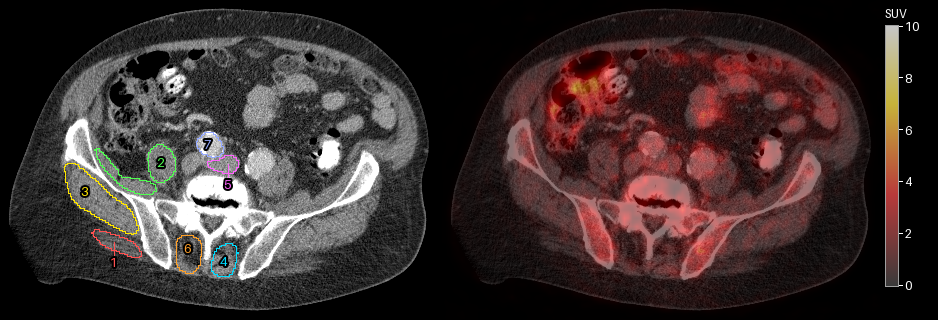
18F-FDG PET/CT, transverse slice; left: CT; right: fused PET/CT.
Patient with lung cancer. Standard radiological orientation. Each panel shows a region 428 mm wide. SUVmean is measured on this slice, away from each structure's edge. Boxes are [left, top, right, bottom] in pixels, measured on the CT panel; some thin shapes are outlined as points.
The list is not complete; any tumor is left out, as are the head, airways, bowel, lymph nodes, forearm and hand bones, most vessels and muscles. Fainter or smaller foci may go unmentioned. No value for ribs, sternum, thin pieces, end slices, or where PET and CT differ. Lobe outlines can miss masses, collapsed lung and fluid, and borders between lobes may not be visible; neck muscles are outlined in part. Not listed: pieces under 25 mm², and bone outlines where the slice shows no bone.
Pelvic level.
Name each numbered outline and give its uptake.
1: right gluteus maximus, SUVmean 0.5
2: right psoas and iliacus, SUVmean 1.0
3: right gluteus medius, SUVmean 0.9
4: left deep back muscles, SUVmean 1.2
5: left iliac vein, SUVmean 2.2
6: right deep back muscles, SUVmean 0.9
7: right iliac artery, SUVmean 2.3
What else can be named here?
Left iliac artery: [245, 151, 272, 177]; SUVmean 2.2
Right common iliac vein: [181, 154, 200, 173]; SUVmean 1.7
Left gluteus maximus: [273, 257, 320, 274]; SUVmean 0.6
Left gluteus medius: [282, 188, 377, 254]; SUVmean 0.9
Left iliacus: outline 350,166 353,166 353,171 346,188 330,202 287,213 277,208 277,203 297,192 315,194 337,180; SUVmean 1.1
Left psoas: [259, 158, 293, 196]; SUVmean 1.2
Left ilium: outline 364,149 378,164 377,176 369,191 352,202 297,220 273,252 269,264 255,276 241,279 237,274 248,246 273,217 303,214 332,203 347,188; SUVmean 2.4
Right ilium: outline 80,117 86,117 93,156 106,176 130,194 147,200 152,198 159,222 169,238 169,268 154,262 145,251 139,221 130,200 113,190 89,168 65,157 68,129; SUVmean 2.3
Sacrum: outline 184,197 210,208 238,208 246,203 248,208 272,212 273,216 266,224 254,225 247,234 224,231 210,241 208,251 200,231 178,222 173,224 154,203 157,198 181,201; SUVmean 2.2
Vertebra: [187, 177, 246, 202] and [227, 232, 235, 236]; SUVmean 2.0
There is also increased uptake at [127, 75, 159, 97] (peak SUV 6.4 in this picture), outside the named organs.